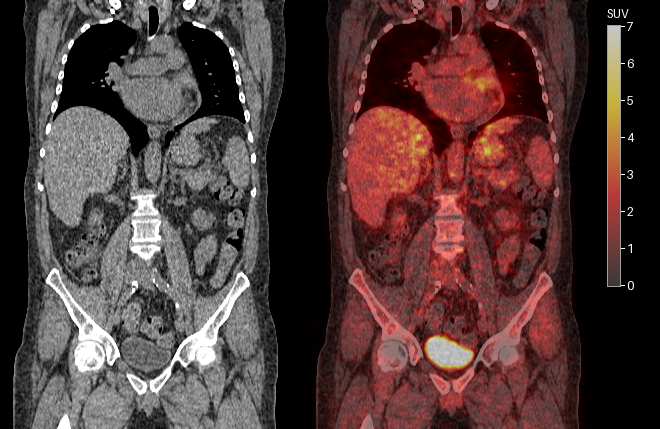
[18F]FDG PET/CT, coronal slice; left: CT; right: fused PET/CT.
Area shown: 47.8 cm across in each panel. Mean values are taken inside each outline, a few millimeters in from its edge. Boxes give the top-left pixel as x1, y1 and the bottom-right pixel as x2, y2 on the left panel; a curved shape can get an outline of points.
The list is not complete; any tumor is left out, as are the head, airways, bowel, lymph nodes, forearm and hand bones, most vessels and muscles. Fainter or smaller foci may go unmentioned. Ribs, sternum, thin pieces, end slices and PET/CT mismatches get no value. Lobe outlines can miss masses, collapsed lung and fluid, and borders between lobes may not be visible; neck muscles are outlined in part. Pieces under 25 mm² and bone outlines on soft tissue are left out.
The plane lies in the middle of the trunk.
Left adrenal gland: outline 171,167 172,171 174,172 175,179 181,180 183,182 182,190 179,183 171,183. The right adrenal gland is at x1=117 y1=159 x2=127 y2=179. The urinary bladder is at x1=121 y1=337 x2=170 y2=370, peak over SUV 7, where the scale ends. Left kidney, x1=191 y1=208 x2=212 y2=228, SUVmean about 1.9. The right kidney is at x1=89 y1=208 x2=102 y2=224. The liver is at x1=44 y1=107 x2=128 y2=226, SUVmean about 2.5. Left lower lobe at outline 198,111 207,115 203,115 202,117 198,117 197,119 193,119 192,121 189,121 186,125 181,126 180,128 176,128 175,130 175,127 180,126 181,124 186,122 and x1=237 y1=116 x2=244 y2=123 and x1=166 y1=133 x2=172 y2=140. The right lower lobe is at outline 77,90 106,92 118,97 123,110 145,127 147,140 137,153 128,131 106,111 98,110 92,106 82,106 81,104 80,106 69,106 54,117 58,108 60,94 63,92 76,92, SUVmean about 0.7. The right middle lobe is at x1=62 y1=73 x2=116 y2=95, SUVmean about 0.8. Left upper lobe x1=177 y1=22 x2=243 y2=117: SUVmean about 0.7. Right upper lobe x1=63 y1=21 x2=134 y2=80: SUVmean about 0.6. The pancreas is at x1=180 y1=169 x2=214 y2=188, SUVmean about 2.4. Spleen x1=222 y1=137 x2=249 y2=186 and x1=182 y1=120 x2=208 y2=134: SUVmean about 2.1. Stomach, x1=171 y1=135 x2=200 y2=164, SUVmean about 3.1; within 1 cm of its outline or inside it: peak SUV 5.4 in this picture. The left thyroid lobe is at x1=159 y1=6 x2=164 y2=21. The right thyroid lobe is at x1=140 y1=6 x2=147 y2=21, SUVmean about 1.2. Left atrium x1=124 y1=77 x2=180 y2=119: SUVmean about 1.9. Aorta x1=143 y1=141 x2=160 y2=183 and x1=152 y1=37 x2=172 y2=51: SUVmean about 2.1. The left iliac artery is at outline 152,268 158,270 163,280 174,290 182,316 176,314 175,300 166,291 159,289 154,284 151,278, SUVmean about 1.6. The right iliac artery is at outline 132,281 137,281 137,287 125,302 121,306 118,306 117,303 124,290, SUVmean about 1.9. Left iliac vein x1=138 y1=270 x2=152 y2=287: SUVmean about 1.7. Left external iliac vein x1=175 y1=317 x2=183 y2=332: SUVmean about 1.3. Right iliac vein, x1=124 y1=268 x2=137 y2=282 and x1=113 y1=309 x2=119 y2=325, SUVmean about 1.8. Pulmonary artery, x1=128 y1=52 x2=182 y2=74, SUVmean about 2.0. The left gluteus medius is at x1=239 y1=290 x2=255 y2=342, SUVmean about 1.5. The right gluteus medius is at x1=38 y1=302 x2=56 y2=346, SUVmean about 1.2. The left gluteus minimus is at x1=223 y1=300 x2=243 y2=347, SUVmean about 1.7. Right gluteus minimus, x1=52 y1=292 x2=70 y2=340, SUVmean about 1.1. Left iliopsoas outline 166,225 174,230 178,236 186,259 186,269 188,270 195,298 212,296 233,279 233,284 226,299 196,331 185,331 183,313 175,288 171,282 166,254 and x1=207 y1=358 x2=225 y2=398: SUVmean about 1.1. Right iliopsoas outline 121,223 125,223 125,228 127,229 122,282 112,309 111,323 108,329 101,329 68,291 63,279 68,279 77,287 98,287 101,282 102,255 110,236 and x1=73 y1=377 x2=87 y2=402: SUVmean about 1.0. Left hip bone outline 239,272 242,272 247,277 249,284 235,298 228,316 217,328 216,340 213,344 201,344 193,359 187,362 185,366 180,362 173,362 169,376 158,391 151,391 150,380 158,377 164,369 170,366 171,360 181,343 189,335 199,332 218,307 227,299: SUVmean about 1.6. The right ilium and acetabulum are at outline 52,268 57,270 62,284 74,301 80,305 80,308 92,318 92,321 101,330 104,330 111,337 118,350 119,357 117,361 109,364 106,354 103,355 99,347 91,342 81,342 79,340 79,328 70,316 67,305 63,302 58,292 46,282 46,277, SUVmean about 1.7. Right pubic bone x1=126 y1=373 x2=145 y2=394: SUVmean about 2.0. Left clavicle, x1=183 y1=0 x2=194 y2=8, SUVmean about 1.0. The right clavicle is at x1=109 y1=0 x2=119 y2=8, SUVmean about 1.1. The left femur is at x1=196 y1=347 x2=214 y2=364, SUVmean about 0.7. The right femur is at x1=74 y1=341 x2=103 y2=372 and x1=57 y1=414 x2=70 y2=428, SUVmean about 0.9. Vertebrae (parts of three levels), x1=133 y1=195 x2=156 y2=214 and x1=132 y1=219 x2=159 y2=241 and x1=131 y1=245 x2=158 y2=258, SUVmean about 2.2. Right ribs at x1=100 y1=19 x2=111 y2=23 and x1=81 y1=24 x2=88 y2=31 and x1=68 y1=39 x2=73 y2=48 and x1=62 y1=54 x2=66 y2=63 and x1=58 y1=71 x2=62 y2=80 and x1=56 y1=84 x2=61 y2=95 and x1=51 y1=101 x2=56 y2=111 and x1=46 y1=124 x2=50 y2=132 and x1=40 y1=148 x2=44 y2=156 and x1=37 y1=182 x2=42 y2=190. Left ribs: x1=192 y1=22 x2=205 y2=27 and x1=215 y1=32 x2=221 y2=38 and x1=229 y1=47 x2=233 y2=55 and x1=232 y1=62 x2=237 y2=70 and x1=236 y1=75 x2=240 y2=83 and x1=239 y1=94 x2=244 y2=102 and x1=245 y1=111 x2=249 y2=121 and x1=248 y1=133 x2=251 y2=141 and x1=251 y1=154 x2=254 y2=162 and x1=250 y1=187 x2=255 y2=196.